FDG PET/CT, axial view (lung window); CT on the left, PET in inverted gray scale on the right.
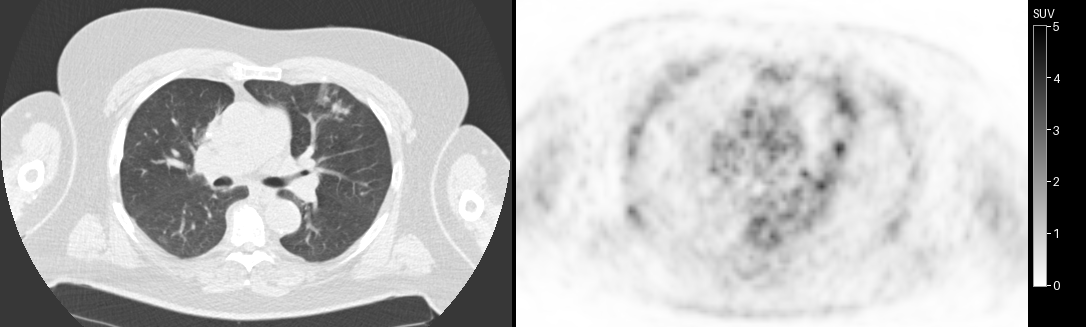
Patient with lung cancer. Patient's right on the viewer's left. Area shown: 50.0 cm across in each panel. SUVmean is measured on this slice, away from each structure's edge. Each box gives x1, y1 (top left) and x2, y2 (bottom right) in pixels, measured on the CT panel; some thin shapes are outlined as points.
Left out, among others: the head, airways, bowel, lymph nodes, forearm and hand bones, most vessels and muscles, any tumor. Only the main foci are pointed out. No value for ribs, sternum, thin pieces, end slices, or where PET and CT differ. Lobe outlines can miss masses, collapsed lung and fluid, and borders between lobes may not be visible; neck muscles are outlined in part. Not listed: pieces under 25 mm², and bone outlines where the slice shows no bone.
The slice passes through the chest.
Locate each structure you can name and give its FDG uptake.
Outlined structures:
- Left lower lobe: x1=278 y1=190 x2=374 y2=261; SUVmean 0.5
- Right lower lobe: x1=132 y1=185 x2=248 y2=258; SUVmean 0.6
- Left upper lobe: x1=319 y1=83 x2=391 y2=216 and x1=243 y1=80 x2=330 y2=158; SUVmean 0.5
- Right upper lobe: x1=120 y1=79 x2=234 y2=216; SUVmean 0.6
- Aorta: x1=223 y1=102 x2=259 y2=139 and x1=266 y1=199 x2=299 y2=233; SUVmean 1.7
- Pulmonary artery: x1=204 y1=108 x2=287 y2=175 and x1=300 y1=179 x2=314 y2=198; SUVmean 1.6
- Left deep back muscles: x1=254 y1=263 x2=297 y2=289; SUVmean 0.7
- Right deep back muscles: x1=200 y1=262 x2=242 y2=286; SUVmean 1.0
- Left humerus: x1=459 y1=190 x2=483 y2=220; SUVmean 1.0
- Right humerus: x1=18 y1=160 x2=43 y2=191; SUVmean 0.9
- Sternum: x1=240 y1=65 x2=281 y2=79
- Vertebra: x1=232 y1=207 x2=264 y2=247 and x1=226 y1=251 x2=274 y2=269; SUVmean 2.0
- Right ribs: x1=135 y1=73 x2=179 y2=102 and x1=111 y1=125 x2=123 y2=176 and x1=114 y1=203 x2=137 y2=241
- Left ribs: x1=369 y1=100 x2=390 y2=132 and x1=392 y1=163 x2=400 y2=190 and outline 383,216 387,216 384,224 367,246 345,261 340,262 347,259 358,249 363,237 374,226 374,223